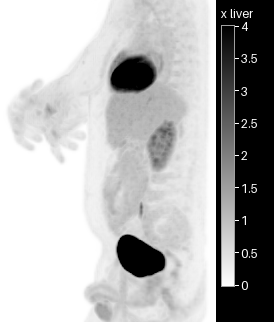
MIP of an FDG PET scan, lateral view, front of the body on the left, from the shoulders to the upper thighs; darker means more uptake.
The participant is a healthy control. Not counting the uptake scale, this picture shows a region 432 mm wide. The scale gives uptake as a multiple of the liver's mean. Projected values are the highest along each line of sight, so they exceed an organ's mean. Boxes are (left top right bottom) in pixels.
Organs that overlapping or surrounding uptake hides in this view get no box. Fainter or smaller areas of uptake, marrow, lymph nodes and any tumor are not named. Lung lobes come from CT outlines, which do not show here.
| Structure | Location | Uptake |
|---|---|---|
| heart | (106 49 164 96) | peak above the display maximum of 4 x liver |
| liver | (101 72 185 155) | around 1.1 on the scale as projected |
| bladder | (115 233 166 279) | peak above the display maximum of 4 x liver |
| kidney region | (142 117 177 177) | up to 2.7 x liver |